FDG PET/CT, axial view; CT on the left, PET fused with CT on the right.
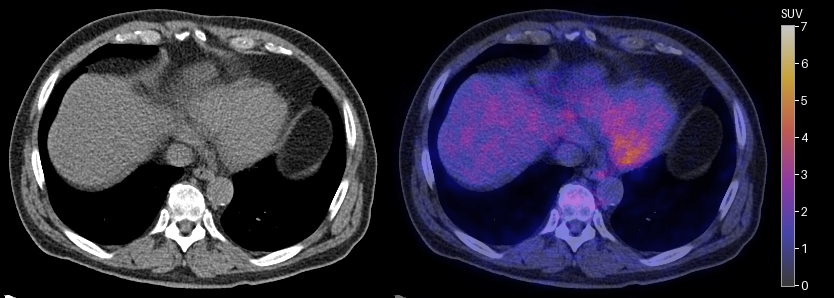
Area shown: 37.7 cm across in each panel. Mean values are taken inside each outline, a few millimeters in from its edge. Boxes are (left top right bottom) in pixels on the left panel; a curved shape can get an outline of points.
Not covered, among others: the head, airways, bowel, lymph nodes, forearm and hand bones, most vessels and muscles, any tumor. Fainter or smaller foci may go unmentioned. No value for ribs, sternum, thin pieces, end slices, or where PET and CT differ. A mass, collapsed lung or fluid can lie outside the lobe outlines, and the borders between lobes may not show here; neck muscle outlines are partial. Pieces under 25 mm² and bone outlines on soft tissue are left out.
Lower chest and upper abdomen.
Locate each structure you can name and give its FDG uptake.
| Structure | Location | Uptake |
|---|---|---|
| liver | (49 74 163 187) | SUVmean 1.9 |
| left lower lobe | (221 88 345 250) | SUVmean 0.4 |
| right lower lobe | outline 78,68 85,70 66,86 46,131 49,164 64,183 84,193 99,193 122,182 140,166 172,166 182,170 179,178 168,186 162,204 148,226 122,244 93,241 66,224 53,209 41,164 38,134 44,111 56,86 | SUVmean 0.4 |
| right middle lobe | (83 45 156 64) | - |
| myocardium | (215 91 288 169) | SUVmean 2.7 |
| right atrium | (172 122 199 145) | - |
| left ventricle | (253 113 271 136) | - |
| right ventricle | (186 82 269 135) | SUVmean 2.2 |
| aorta | (207 177 232 205) | SUVmean 1.3 |
| inferior vena cava | (166 143 192 165) | - |
| left deep back muscles | (189 242 236 272) | SUVmean 0.9 |
| right deep back muscles | (130 240 179 267) | SUVmean 1.0 |
| vertebrae (parts of two levels) | (169 185 203 209) and (167 225 177 232) and (193 227 203 233) and (166 231 203 250) | - |
| right ribs | (38 73 57 109) and (33 151 43 189) and (152 210 168 232) and outline 67,231 88,240 96,247 112,255 107,258 83,249 67,235 | - |
| left ribs | (344 103 354 149) and (329 182 346 219) and (204 213 224 241) and (250 247 299 266) | - |